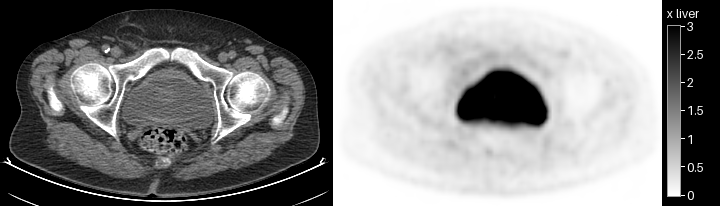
18F-FDG PET/CT, axial view; CT on the left, PET in inverted gray scale on the right.
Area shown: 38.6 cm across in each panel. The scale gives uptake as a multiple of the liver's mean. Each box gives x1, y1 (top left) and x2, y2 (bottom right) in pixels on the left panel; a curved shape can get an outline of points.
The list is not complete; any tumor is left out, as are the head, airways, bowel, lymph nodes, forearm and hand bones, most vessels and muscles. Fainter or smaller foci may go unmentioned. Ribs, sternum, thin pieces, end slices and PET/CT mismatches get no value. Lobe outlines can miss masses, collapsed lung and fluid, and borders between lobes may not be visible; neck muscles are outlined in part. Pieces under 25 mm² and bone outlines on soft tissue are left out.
Pelvic level.
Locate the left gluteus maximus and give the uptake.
Outline 283,127 288,128 289,138 264,157 208,175 186,178 179,173 183,167 205,155 216,153 251,136; mean uptake 0.3 times the liver's.
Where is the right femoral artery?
At x1=102 y1=45 x2=109 y2=52.
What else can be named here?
Right femoral vein: x1=110 y1=47 x2=120 y2=57
Left hip bone: outline 178,48 194,52 205,62 231,72 232,77 222,93 223,99 228,105 232,104 250,116 245,123 215,142 213,137 218,125 218,113 213,89 187,65 172,58 172,53; mean uptake 0.5 times the liver's
Right gluteus medius: x1=30 y1=70 x2=53 y2=112; mean uptake 0.4 times the liver's
Left femoral vein: x1=218 y1=52 x2=228 y2=61
Urinary bladder: x1=124 y1=67 x2=207 y2=118; peak above 3 times the liver's mean, the top of the scale
Left femur: x1=228 y1=72 x2=270 y2=114 and x1=274 y1=117 x2=280 y2=122; mean uptake 0.1 times the liver's
Right hip bone: outline 152,49 164,50 165,57 125,85 114,118 115,137 92,121 83,107 112,98 116,84 108,70 110,66 131,62; mean uptake 0.6 times the liver's
Left iliopsoas: x1=234 y1=57 x2=257 y2=70; mean uptake 0.3 times the liver's
Right gluteus maximus: x1=45 y1=118 x2=143 y2=177; mean uptake 0.4 times the liver's
Right iliopsoas: x1=78 y1=47 x2=101 y2=61
Left femoral artery: x1=228 y1=51 x2=236 y2=58
Right femur: x1=70 y1=63 x2=111 y2=105 and x1=51 y1=92 x2=60 y2=110; mean uptake 0.2 times the liver's